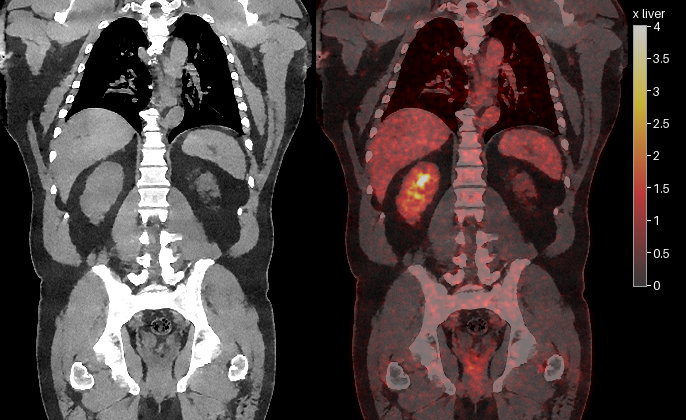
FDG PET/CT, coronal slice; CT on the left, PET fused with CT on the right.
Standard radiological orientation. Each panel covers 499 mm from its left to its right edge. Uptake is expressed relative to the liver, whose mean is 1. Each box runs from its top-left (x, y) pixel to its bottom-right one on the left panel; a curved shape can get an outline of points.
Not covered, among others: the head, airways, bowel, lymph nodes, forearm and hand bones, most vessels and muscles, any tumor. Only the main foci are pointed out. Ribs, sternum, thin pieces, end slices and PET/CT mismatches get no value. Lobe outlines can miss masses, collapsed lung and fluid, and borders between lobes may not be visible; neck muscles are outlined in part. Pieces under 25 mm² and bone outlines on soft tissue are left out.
The plane lies in the back part of the trunk.
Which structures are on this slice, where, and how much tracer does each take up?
On this slice:
- Left kidney: (196, 172) to (219, 195)
- Right kidney: (79, 161) to (122, 223); mean uptake 1.8 times the liver's
- Liver: (54, 107) to (132, 201); mean uptake on this slice 0.9 times the whole liver's mean
- Left lower lobe: (168, 74) to (242, 140) and (182, 77) to (187, 84); mean uptake 0.3 times the liver's
- Right lower lobe: (65, 62) to (150, 130); mean uptake 0.3 times the liver's
- Left upper lobe: (173, 12) to (230, 79); mean uptake 0.3 times the liver's
- Right upper lobe: (85, 17) to (146, 66); mean uptake 0.3 times the liver's
- Spleen: (182, 127) to (245, 178); mean uptake 0.9 times the liver's
- Aorta: (170, 40) to (187, 75) and (161, 105) to (183, 126); mean uptake 0.9 times the liver's
- Pulmonary artery: (185, 64) to (190, 68)
- Left gluteus maximus: (238, 399) to (253, 419) and (254, 326) to (260, 379); mean uptake 0.2 times the liver's
- Right gluteus maximus: (54, 329) to (62, 358) and (68, 410) to (82, 419); mean uptake 0.3 times the liver's
- Left gluteus medius: (204, 266) to (254, 351); mean uptake 0.2 times the liver's
- Right gluteus medius: (61, 271) to (101, 369); mean uptake 0.2 times the liver's
- Left gluteus minimus: outline (213, 320) (231, 337) (234, 342) (234, 349) (230, 350) (228, 348) (214, 328); mean uptake 0.2 times the liver's
- Right gluteus minimus: outline (103, 310) (105, 311) (105, 323) (100, 335) (93, 342) (87, 353) (77, 359) (77, 355) (80, 354) (94, 329) (97, 317); mean uptake 0.2 times the liver's
- Left psoas: (168, 187) to (190, 230); mean uptake 0.2 times the liver's
- Right psoas: (113, 189) to (138, 255); mean uptake 0.2 times the liver's
- Left ilium, acetabulum and ischium: outline (199, 259) (213, 260) (207, 267) (201, 281) (200, 299) (207, 324) (219, 337) (219, 341) (209, 350) (209, 361) (196, 366) (184, 382) (184, 389) (178, 391) (177, 380) (188, 373) (194, 340) (194, 322) (187, 318) (188, 296) (186, 284); mean uptake 0.4 times the liver's
- Right ilium, acetabulum and ischium: outline (96, 264) (103, 264) (109, 276) (121, 284) (122, 313) (126, 319) (120, 325) (118, 333) (120, 334) (125, 369) (130, 378) (139, 386) (137, 393) (131, 393) (128, 382) (120, 373) (112, 375) (112, 369) (105, 363) (105, 356) (93, 348) (93, 345) (105, 329) (108, 314) (108, 297) (105, 286) (100, 277) (91, 270) (91, 266); mean uptake 0.4 times the liver's
- Sacrum: (122, 285) to (187, 319); mean uptake 0.6 times the liver's
- Left femur: (229, 354) to (247, 380) and (205, 342) to (220, 358); mean uptake 0.1 times the liver's
- Right femur: (70, 361) to (92, 389) and (94, 349) to (107, 360); mean uptake 0.1 times the liver's
- Left scapula: (238, 0) to (257, 24); mean uptake 0.4 times the liver's
- Right scapula: outline (70, 0) (73, 0) (66, 12) (64, 21) (61, 23) (54, 18) (55, 11) (64, 10) (69, 5); mean uptake 0.4 times the liver's
- Vertebrae (parts of 15 levels): (142, 0) to (151, 4) and (159, 0) to (167, 3) and (161, 0) to (179, 10) and (131, 1) to (153, 18) and (161, 15) to (163, 18) and (147, 19) to (167, 35) and (149, 35) to (165, 48) and (154, 49) to (160, 51) and (141, 109) to (156, 113) and (140, 114) to (156, 129) and (143, 131) to (163, 145) and (140, 149) to (165, 163) and (138, 167) to (168, 183) and (138, 187) to (167, 204) and (138, 209) to (167, 224) and (161, 230) to (181, 244) and (140, 232) to (146, 241) and (159, 247) to (179, 268) and (136, 254) to (148, 265) and (161, 266) to (182, 284) and (128, 270) to (146, 284) and (143, 282) to (165, 289); mean uptake 0.7 times the liver's
- Right ribs: (122, 4) to (128, 10) and (140, 20) to (146, 26) and (98, 21) to (107, 28) and (85, 44) to (91, 53) and (77, 64) to (83, 71) and (72, 81) to (79, 88) and (65, 95) to (73, 103) and (58, 110) to (65, 118) and (53, 127) to (59, 136) and (49, 151) to (54, 160) and (51, 186) to (55, 193) and (63, 212) to (67, 219)
- Left ribs: (204, 14) to (213, 21) and (168, 17) to (175, 24) and (220, 36) to (226, 44) and (228, 54) to (232, 61) and (232, 72) to (237, 80) and (235, 89) to (241, 95) and (238, 104) to (246, 110) and (241, 119) to (248, 126) and (246, 140) to (251, 150) and (249, 177) to (253, 186) and (237, 209) to (241, 215)
On PET there is increased uptake at (91, 190) to (107, 200) and (94, 172) to (114, 189), in or next to the right kidney (brightest of these: peak over 4 x liver, where the scale ends).